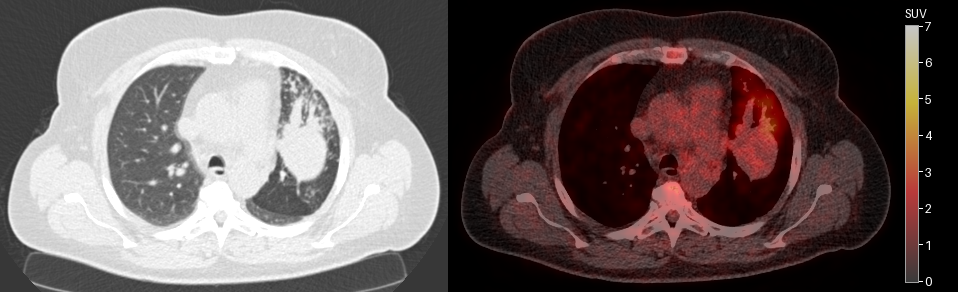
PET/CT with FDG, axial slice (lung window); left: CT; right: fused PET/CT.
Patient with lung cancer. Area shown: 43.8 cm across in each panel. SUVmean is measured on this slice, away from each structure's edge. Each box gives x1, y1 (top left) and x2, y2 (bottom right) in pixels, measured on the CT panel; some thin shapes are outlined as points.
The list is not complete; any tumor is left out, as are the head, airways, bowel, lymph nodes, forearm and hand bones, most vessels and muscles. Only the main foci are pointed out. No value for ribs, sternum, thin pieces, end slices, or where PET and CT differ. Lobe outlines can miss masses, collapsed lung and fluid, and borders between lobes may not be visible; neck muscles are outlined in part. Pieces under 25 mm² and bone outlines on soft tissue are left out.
The slice passes through the chest.
| Structure | Location | Uptake |
|---|---|---|
| left lower lobe | outline 247,199 262,210 297,221 286,224 265,223 247,209 245,206 | - |
| left upper lobe | outline 333,121 338,133 337,170 325,200 314,212 298,220 262,209 249,200 269,180 277,152 297,185 315,178 324,167 328,149 324,133 and x1=278 y1=67 x2=331 y2=123 and x1=301 y1=106 x2=307 y2=122 | SUVmean 0.7 |
| right upper lobe | x1=107 y1=65 x2=204 y2=226 | SUVmean 0.5 |
| aorta | x1=229 y1=158 x2=261 y2=197 and x1=199 y1=101 x2=229 y2=137 | SUVmean 1.4 |
| pulmonary artery | x1=236 y1=87 x2=263 y2=160 | SUVmean 1.6 |
| left deep back muscles | x1=227 y1=231 x2=261 y2=255 | SUVmean 0.7 |
| right deep back muscles | x1=182 y1=233 x2=217 y2=257 | SUVmean 0.8 |
| left scapula | outline 371,184 378,186 378,191 370,194 355,216 331,235 332,245 314,245 357,210 366,187 | - |
| right scapula | outline 71,193 76,193 82,198 89,213 96,220 116,229 134,245 124,246 121,236 114,229 95,222 81,203 67,201 65,196 | - |
| sternum | x1=204 y1=46 x2=234 y2=63 | - |
| vertebrae (parts of two levels) | x1=201 y1=182 x2=234 y2=207 and outline 209,208 217,208 212,213 212,220 215,222 214,229 202,230 200,234 187,238 185,235 187,231 193,225 204,220 and outline 225,208 229,208 238,221 254,228 254,234 247,234 243,230 232,226 224,227 225,221 229,217 229,213 and x1=216 y1=228 x2=228 y2=244 | - |
| right ribs | x1=133 y1=59 x2=158 y2=78 and x1=104 y1=181 x2=126 y2=217 and outline 200,202 204,207 203,215 180,238 156,235 172,230 187,221 197,211 | - |
| left ribs | x1=289 y1=61 x2=311 y2=78 and x1=336 y1=139 x2=348 y2=194 and outline 236,203 245,214 270,227 309,224 297,234 284,237 259,234 235,214 | - |
A focus of increased uptake lies in the chest, left of the midline, next to the left upper lobe, at x1=300 y1=96 x2=325 y2=138; peak SUV 3.4 in this picture.